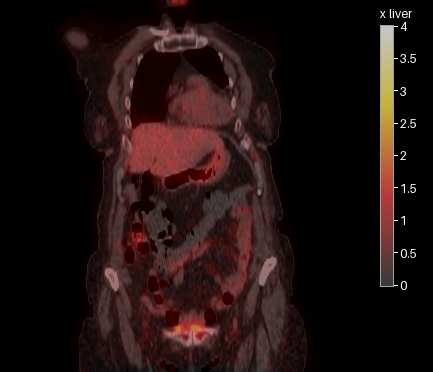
[18F]FDG PET/CT, coronal slice; fused image.
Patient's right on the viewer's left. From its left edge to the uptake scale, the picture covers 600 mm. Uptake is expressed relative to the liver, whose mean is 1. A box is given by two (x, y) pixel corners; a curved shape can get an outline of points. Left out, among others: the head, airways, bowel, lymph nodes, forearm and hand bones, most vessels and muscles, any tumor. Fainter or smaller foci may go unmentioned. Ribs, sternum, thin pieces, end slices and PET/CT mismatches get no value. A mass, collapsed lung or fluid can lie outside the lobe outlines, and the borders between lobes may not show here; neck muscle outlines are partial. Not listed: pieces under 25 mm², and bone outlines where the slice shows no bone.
The plane lies in the front part of the trunk.
| Structure | Location | Uptake |
|---|---|---|
| bladder | (178, 322)-(203, 330) | up to 2.3 x liver |
| liver | (130, 122)-(223, 174) | mean uptake on this slice 0.9 times the whole liver's mean |
| middle lobe of the right lung | (131, 78)-(170, 124) | about 0.3 x liver |
| upper lobe of the left lung | (184, 50)-(228, 87) | about 0.2 x liver |
| upper lobe of the right lung | (137, 53)-(179, 77) | about 0.2 x liver |
| stomach with its contents | (162, 150)-(229, 190) | about 0.7 x liver |
| heart muscle | (220, 100)-(230, 118) | - |
| right ventricle | (176, 75)-(224, 124) | about 0.6 x liver |
| left femoral artery | (234, 319)-(236, 327) | - |
| left gluteus minimus | (268, 275)-(271, 280) | - |
| left iliopsoas muscle | (246, 275)-(258, 318) | about 0.3 x liver |
| right iliopsoas muscle | (121, 291)-(129, 315) | - |
| left pubis | (193, 328)-(213, 343) | about 1.1 x liver |
| left iliac bone | (259, 256)-(275, 283) | about 0.4 x liver |
| right pubis | (165, 331)-(191, 346) | about 0.8 x liver |
| right iliac bone | (105, 269)-(118, 290) | about 0.5 x liver |
| right clavicle | (157, 31)-(167, 37) | - |
| sternum | (162, 34)-(197, 52) | - |
| right ribs | (138, 56)-(142, 62) and (130, 75)-(132, 87) and (125, 97)-(129, 108) and (125, 113)-(131, 127) and (123, 134)-(130, 149) | - |
| left ribs | (218, 53)-(222, 58) and (229, 78)-(232, 87) and (231, 97)-(235, 108) and (234, 119)-(240, 130) and (242, 134)-(249, 146) | - |
Increased uptake in or close to the bladder lies at (176, 325)-(179, 330) and (190, 325)-(198, 330); brightest of these: up to 2.3 x liver.